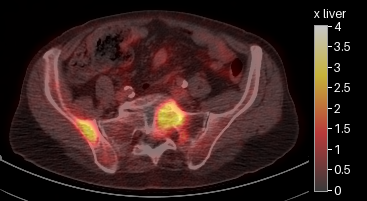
PET/CT with FDG, axial slice; fused image.
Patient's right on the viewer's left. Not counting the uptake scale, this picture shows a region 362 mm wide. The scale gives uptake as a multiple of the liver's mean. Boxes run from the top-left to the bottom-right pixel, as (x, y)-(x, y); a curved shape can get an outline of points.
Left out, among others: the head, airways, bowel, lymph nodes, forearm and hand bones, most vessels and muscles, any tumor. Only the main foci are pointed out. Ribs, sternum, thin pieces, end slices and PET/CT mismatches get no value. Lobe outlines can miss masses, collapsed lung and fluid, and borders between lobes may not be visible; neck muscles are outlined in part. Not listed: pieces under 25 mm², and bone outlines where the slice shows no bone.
Pelvis.
Outlined structures:
Left iliac artery: (177, 78)-(187, 87)
Right iliac artery: (124, 86)-(130, 90)
Left iliac vein: (169, 85)-(188, 102)
Right iliac vein: (115, 90)-(127, 101)
Left deep back muscles: (162, 154)-(182, 170); mean uptake 0.4 times the liver's
Right deep back muscles: (123, 157)-(150, 172); mean uptake 0.4 times the liver's
Left gluteus maximus: (208, 145)-(241, 168); mean uptake 0.2 times the liver's
Right gluteus maximus: (65, 151)-(93, 169)
Left gluteus medius: outline (270, 69) (278, 75) (281, 86) (276, 118) (252, 136) (219, 147) (217, 144) (220, 138) (262, 102); mean uptake 0.3 times the liver's
Right gluteus medius: outline (31, 88) (38, 92) (60, 119) (83, 137) (89, 148) (87, 153) (55, 139) (40, 126) (29, 105) (28, 92); mean uptake 0.3 times the liver's
Left gluteus minimus: (252, 73)-(265, 105)
Right gluteus minimus: (38, 71)-(42, 84)
Left iliacus: outline (248, 63) (247, 80) (241, 98) (224, 110) (208, 108) (207, 102) (225, 91) (238, 88); mean uptake 0.3 times the liver's
Left psoas: (188, 77)-(209, 97); mean uptake 0.4 times the liver's
Right iliopsoas: (60, 77)-(113, 117); mean uptake 0.5 times the liver's
Left ilium: outline (252, 46) (261, 49) (258, 85) (253, 101) (219, 135) (206, 160) (197, 168) (190, 168) (188, 161) (192, 146) (203, 133) (209, 114) (220, 114) (232, 109) (244, 95) (252, 67); mean uptake 0.6 times the liver's
Right ilium: outline (53, 48) (59, 50) (56, 66) (62, 102) (77, 117) (95, 121) (101, 136) (114, 151) (114, 172) (107, 172) (98, 166) (86, 138) (50, 103) (45, 94) (43, 56); mean uptake 0.7 times the liver's away from the focus
Sacrum: (98, 100)-(207, 164); mean uptake 0.6 times the liver's away from the focus
Vertebra: (123, 95)-(160, 108)
A focus of increased uptake lies in the right ilium, at (78, 120)-(95, 140); peak uptake 3.1 times the liver's mean. Focal uptake in the sacrum, at (158, 103)-(184, 127): peak uptake 3.0 times the liver's mean.